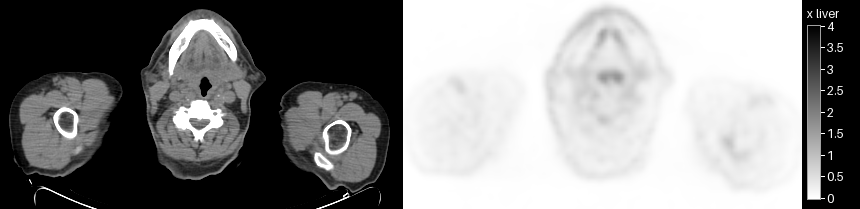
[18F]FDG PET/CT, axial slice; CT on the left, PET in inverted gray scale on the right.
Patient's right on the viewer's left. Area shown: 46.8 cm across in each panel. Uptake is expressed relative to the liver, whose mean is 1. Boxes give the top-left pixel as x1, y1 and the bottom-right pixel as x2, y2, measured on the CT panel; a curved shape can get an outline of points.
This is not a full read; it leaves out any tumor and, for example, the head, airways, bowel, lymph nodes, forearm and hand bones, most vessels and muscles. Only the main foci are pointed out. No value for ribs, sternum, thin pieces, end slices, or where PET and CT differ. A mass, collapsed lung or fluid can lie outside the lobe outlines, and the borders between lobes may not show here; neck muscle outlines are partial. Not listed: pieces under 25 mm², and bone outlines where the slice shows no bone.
Level of the middle cervical spine.
| Structure | Location | Uptake |
|---|---|---|
| left humerus | x1=323 y1=120 x2=350 y2=154 | mean uptake 0.4 times the liver's |
| right humerus | x1=54 y1=107 x2=77 y2=138 | mean uptake 0.3 times the liver's |
| left scapula | x1=315 y1=153 x2=332 y2=168 | - |
| cervical vertebrae (parts of two levels) | x1=194 y1=100 x2=205 y2=104 and x1=174 y1=103 x2=223 y2=140 | - |
There is a focus of increased uptake at the level of the middle of the neck, left of the midline, in front of the spine (peak uptake 1.7 times the liver's mean), at x1=197 y1=73 x2=218 y2=81.